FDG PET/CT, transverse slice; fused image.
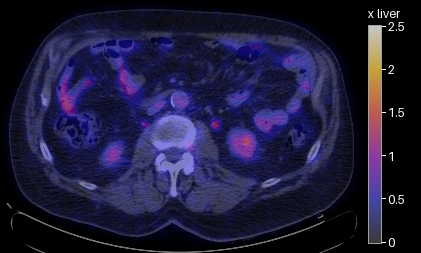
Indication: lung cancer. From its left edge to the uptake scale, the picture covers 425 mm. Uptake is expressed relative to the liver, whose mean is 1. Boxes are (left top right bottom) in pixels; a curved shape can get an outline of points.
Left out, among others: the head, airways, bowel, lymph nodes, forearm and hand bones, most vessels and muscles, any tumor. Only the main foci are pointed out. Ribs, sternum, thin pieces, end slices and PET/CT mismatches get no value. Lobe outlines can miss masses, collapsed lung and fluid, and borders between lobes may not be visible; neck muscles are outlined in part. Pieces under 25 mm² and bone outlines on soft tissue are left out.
Abdomen.
Left kidney (228 128 256 157): about 1.0 x liver. Right kidney: (100 142 123 165). Aorta, (170 91 189 109), about 0.7 x liver. IVC: (147 101 164 114). The left paraspinal muscles are at (180 167 240 210), about 0.2 x liver. Right paraspinal muscles (109 171 168 211): about 0.2 x liver. The left psoas muscle is at (197 124 216 157), about 0.3 x liver. Right psoas muscle, (134 130 150 160), about 0.3 x liver. Vertebrae (parts of two levels): (159 116 194 146) and (153 141 169 148) and (183 153 193 171) and (155 154 163 170) and outline 182,160 188,163 188,172 185,173 183,168 178,170 175,178 176,194 172,195 171,174 167,169 163,170 161,165 164,161 175,164. Right ribs at (42 98 46 105) and (40 141 50 160) and (79 181 95 188). The left ribs are at (308 140 320 161) and (263 178 279 186).